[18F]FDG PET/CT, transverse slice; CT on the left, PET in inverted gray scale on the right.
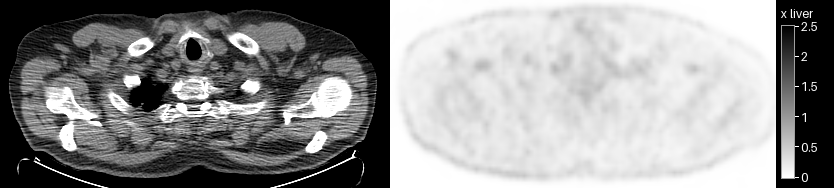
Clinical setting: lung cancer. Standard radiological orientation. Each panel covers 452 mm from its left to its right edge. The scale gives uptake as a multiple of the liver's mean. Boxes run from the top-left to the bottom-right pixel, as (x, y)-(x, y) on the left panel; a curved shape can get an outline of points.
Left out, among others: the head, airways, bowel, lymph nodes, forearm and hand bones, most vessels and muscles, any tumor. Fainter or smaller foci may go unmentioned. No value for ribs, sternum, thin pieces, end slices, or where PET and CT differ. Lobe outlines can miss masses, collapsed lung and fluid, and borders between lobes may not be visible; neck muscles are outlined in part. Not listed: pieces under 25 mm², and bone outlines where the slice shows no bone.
The slice passes through the thoracic inlet.
Anatomy and uptake:
Upper lobe of the right lung: (130, 78)-(164, 110)
Left paraspinal muscles: (200, 116)-(226, 142); about 0.3 x liver
Right paraspinal muscles: (163, 117)-(189, 141); about 0.3 x liver
Left clavicle: (230, 34)-(259, 55); about 0.2 x liver
Right clavicle: (127, 39)-(151, 57); about 0.2 x liver
Left humerus: (314, 76)-(352, 116); about 0.2 x liver
Right humerus: (45, 86)-(64, 106)
Left scapula: (283, 94)-(326, 122) and (307, 131)-(328, 151); about 0.3 x liver
Right scapula: outline (65, 87) (72, 91) (79, 104) (98, 114) (99, 122) (96, 125) (77, 119) (72, 131) (75, 145) (72, 149) (65, 148) (58, 138) (58, 133) (67, 124) (68, 117) (48, 108) (49, 104) (60, 100) (61, 95) (56, 94); about 0.3 x liver
Vertebrae (parts of two levels): (177, 79)-(207, 99) and (163, 103)-(189, 122) and (200, 103)-(224, 118) and (190, 108)-(206, 115) and (179, 109)-(186, 113); about 0.5 x liver
Right ribs: (125, 74)-(139, 87) and (111, 94)-(129, 113) and (156, 104)-(171, 117)
Left ribs: (241, 79)-(259, 93) and (217, 100)-(261, 114)